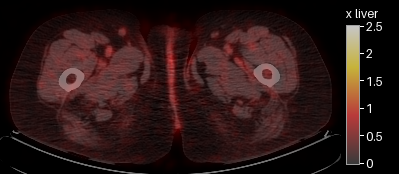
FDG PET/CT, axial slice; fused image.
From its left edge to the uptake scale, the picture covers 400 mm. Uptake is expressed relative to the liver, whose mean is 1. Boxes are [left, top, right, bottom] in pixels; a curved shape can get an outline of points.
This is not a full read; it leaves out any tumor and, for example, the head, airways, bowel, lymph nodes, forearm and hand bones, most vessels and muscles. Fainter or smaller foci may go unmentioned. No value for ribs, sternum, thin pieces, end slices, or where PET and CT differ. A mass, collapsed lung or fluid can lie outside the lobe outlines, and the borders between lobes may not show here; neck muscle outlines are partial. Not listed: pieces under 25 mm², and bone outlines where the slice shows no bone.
Upper thighs.
Left gluteus maximus [259, 104, 283, 135]: about 0.3 x liver. The right gluteus maximus is at [62, 114, 95, 141], about 0.3 x liver. The left femur is at [254, 63, 279, 86], about 0.4 x liver. Right femur, [59, 68, 83, 91], about 0.3 x liver.